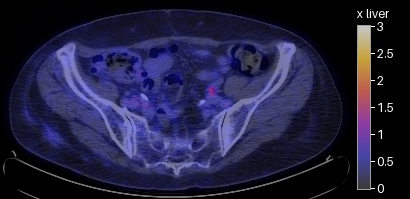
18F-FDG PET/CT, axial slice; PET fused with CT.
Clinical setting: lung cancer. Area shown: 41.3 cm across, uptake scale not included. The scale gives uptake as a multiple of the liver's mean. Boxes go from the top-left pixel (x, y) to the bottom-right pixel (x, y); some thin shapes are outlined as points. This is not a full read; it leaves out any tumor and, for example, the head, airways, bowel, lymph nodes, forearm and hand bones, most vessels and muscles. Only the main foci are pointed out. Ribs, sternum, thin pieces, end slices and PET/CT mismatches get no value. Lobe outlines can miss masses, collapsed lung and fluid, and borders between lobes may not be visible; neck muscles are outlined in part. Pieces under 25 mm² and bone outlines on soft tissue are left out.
Pelvis.
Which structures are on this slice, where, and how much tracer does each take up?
Left iliac artery at (218, 98) to (229, 106). The right iliac artery is at (121, 98) to (128, 104). The left iliac vein is at (207, 94) to (218, 104). Right iliac vein at (128, 99) to (138, 107). Right deep back muscles: (151, 165) to (169, 173). The left gluteus maximus is at outline (283, 117) (288, 119) (288, 123) (280, 134) (259, 144) (239, 160) (220, 165) (252, 132), mean uptake 0.2 times the liver's. The right gluteus maximus is at outline (72, 123) (96, 134) (112, 148) (125, 154) (141, 170) (134, 171) (96, 153) (72, 135) (69, 128), mean uptake 0.3 times the liver's. Left gluteus medius outline (301, 61) (307, 63) (311, 74) (309, 90) (303, 102) (249, 128) (251, 118) (259, 108) (289, 85): mean uptake 0.3 times the liver's. Right gluteus medius, outline (41, 75) (48, 76) (74, 102) (94, 112) (102, 120) (105, 131) (55, 112) (41, 94) (38, 83), mean uptake 0.3 times the liver's. The left gluteus minimus is at (265, 91) to (277, 101). Right gluteus minimus at outline (54, 63) (59, 67) (64, 80) (87, 105) (72, 98) (62, 88) (53, 71). Left iliopsoas, (224, 62) to (276, 99), mean uptake 0.3 times the liver's. Right iliopsoas (82, 74) to (117, 100): mean uptake 0.4 times the liver's. Left ilium outline (279, 43) (292, 44) (295, 48) (283, 81) (257, 104) (241, 135) (223, 154) (224, 111) (265, 88) (280, 62): mean uptake 0.4 times the liver's. Right ilium, outline (70, 43) (74, 44) (74, 64) (85, 85) (95, 94) (127, 112) (125, 116) (131, 127) (129, 154) (114, 141) (100, 112) (68, 84) (56, 52), mean uptake 0.5 times the liver's. Sacrum, (127, 112) to (224, 174), mean uptake 0.4 times the liver's.